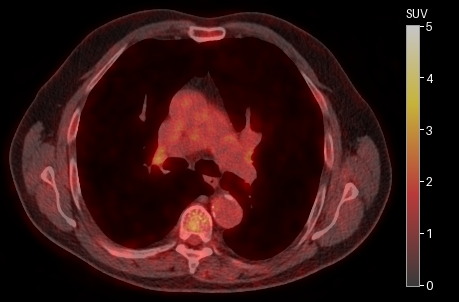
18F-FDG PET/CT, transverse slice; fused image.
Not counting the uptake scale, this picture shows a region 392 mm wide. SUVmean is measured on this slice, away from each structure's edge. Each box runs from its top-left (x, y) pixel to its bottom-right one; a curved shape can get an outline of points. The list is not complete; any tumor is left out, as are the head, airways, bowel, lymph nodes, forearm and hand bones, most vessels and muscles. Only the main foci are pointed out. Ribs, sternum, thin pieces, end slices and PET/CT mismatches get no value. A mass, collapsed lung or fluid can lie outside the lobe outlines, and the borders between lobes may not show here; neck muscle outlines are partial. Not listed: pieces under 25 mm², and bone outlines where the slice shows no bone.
Thoracic level.
Lower lobe of the left lung, (221, 173) to (316, 258), mean SUV 0.4. Lower lobe of the right lung (99, 171) to (208, 247): mean SUV 0.4. The upper lobe of the left lung is at (201, 39) to (323, 189), mean SUV 0.4. Upper lobe of the right lung (76, 40) to (206, 222): mean SUV 0.4. The aorta is at (170, 88) to (208, 124) and (212, 191) to (243, 227), mean SUV 1.6. Pulmonary artery, outline (213, 111) (225, 116) (232, 136) (242, 146) (254, 168) (252, 178) (236, 175) (209, 145) (160, 158) (161, 151) (182, 140), mean SUV 1.6. Left paraspinal muscles (198, 259) to (234, 279): mean SUV 1.1. The right paraspinal muscles are at (147, 254) to (186, 273), mean SUV 1.0. Left scapula: outline (348, 183) (354, 185) (357, 194) (344, 201) (334, 223) (321, 235) (313, 238) (315, 232) (324, 229) (331, 223). The right scapula is at outline (46, 167) (53, 170) (60, 208) (66, 216) (73, 220) (74, 225) (70, 224) (60, 213) (54, 188) (41, 176). The sternum is at (189, 26) to (225, 41). Vertebrae (parts of two levels) (180, 205) to (211, 241) and (176, 245) to (211, 262) and (189, 262) to (197, 272): mean SUV 2.1. The right ribs are at (87, 50) to (122, 90) and (67, 110) to (78, 142) and (70, 159) to (80, 209) and outline (172, 242) (167, 248) (149, 256) (116, 255) (106, 247) (116, 251) (143, 251) (162, 247). Left ribs: (303, 74) to (326, 110) and (324, 134) to (332, 167) and outline (323, 190) (323, 201) (319, 215) (308, 235) (298, 246) (306, 233) (307, 220) (313, 203) (318, 193).